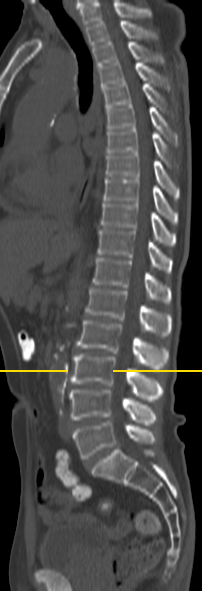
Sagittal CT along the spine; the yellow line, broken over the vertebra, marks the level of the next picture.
The line runs through the body of L3.
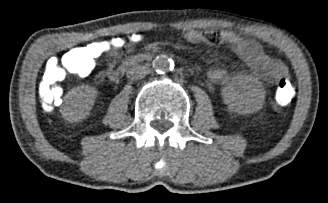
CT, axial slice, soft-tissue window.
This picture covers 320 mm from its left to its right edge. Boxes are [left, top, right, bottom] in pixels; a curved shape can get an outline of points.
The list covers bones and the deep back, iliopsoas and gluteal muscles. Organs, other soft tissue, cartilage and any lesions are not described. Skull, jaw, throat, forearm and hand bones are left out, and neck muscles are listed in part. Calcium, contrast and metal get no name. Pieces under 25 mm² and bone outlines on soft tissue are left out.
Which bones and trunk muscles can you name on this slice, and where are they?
The part of L2 is at [145, 135, 154, 145] and [170, 138, 175, 145]. L3 vertebra: [111, 80, 210, 148]. Left deep back muscles at [168, 144, 234, 182]. Right deep back muscles at [85, 140, 155, 179]. Left psoas at [193, 87, 215, 131]. Right psoas at [105, 89, 129, 126].